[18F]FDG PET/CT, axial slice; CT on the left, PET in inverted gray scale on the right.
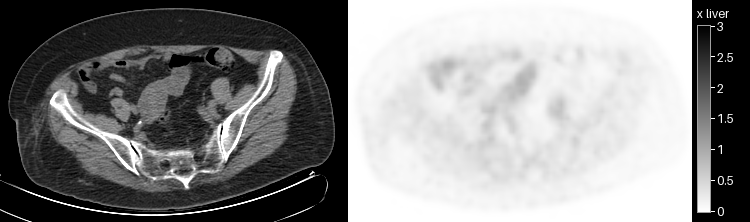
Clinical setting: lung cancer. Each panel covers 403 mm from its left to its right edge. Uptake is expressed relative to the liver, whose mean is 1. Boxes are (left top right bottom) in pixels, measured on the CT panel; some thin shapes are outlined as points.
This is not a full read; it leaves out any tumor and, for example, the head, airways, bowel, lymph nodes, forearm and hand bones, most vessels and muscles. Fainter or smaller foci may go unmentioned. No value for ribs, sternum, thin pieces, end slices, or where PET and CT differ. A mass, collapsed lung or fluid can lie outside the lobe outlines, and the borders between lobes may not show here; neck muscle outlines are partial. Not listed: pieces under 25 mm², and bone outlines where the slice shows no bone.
Pelvic level.
| Structure | Location | Uptake |
|---|---|---|
| left iliac artery | (209 100 216 104) | - |
| left iliac vein | (207 105 215 114) | - |
| right iliac vein | (131 106 137 114) | - |
| left deep back muscles | (196 175 212 184) | - |
| right deep back muscles | (155 179 180 190) | - |
| left gluteus maximus | outline 278,122 285,126 280,143 235,174 224,176 224,169 247,143 255,135 | mean uptake 0.3 times the liver's |
| right gluteus maximus | outline 84,153 130,173 150,188 134,188 88,171 75,156 | mean uptake 0.2 times the liver's |
| left gluteus medius | outline 285,68 291,71 294,79 294,91 288,107 280,116 263,123 244,137 243,132 248,122 276,92 280,74 | mean uptake 0.2 times the liver's |
| right gluteus medius | outline 53,121 58,121 103,145 115,158 110,159 89,150 80,152 65,147 52,133 | mean uptake 0.3 times the liver's |
| left gluteus minimus | (253 80 275 110) | - |
| left iliopsoas | outline 263,61 266,66 264,77 255,92 240,107 230,110 214,100 211,87 216,80 225,79 234,96 243,86 257,81 | mean uptake 0.2 times the liver's |
| right iliopsoas | (75 99 129 133) | mean uptake 0.3 times the liver's |
| left ilium | outline 273,51 280,52 282,57 274,69 269,90 248,112 237,142 224,160 221,146 223,123 259,89 265,79 | mean uptake 0.4 times the liver's |
| right ilium | outline 59,90 64,92 71,108 86,122 128,141 139,160 139,166 136,167 138,174 128,169 103,139 72,124 51,105 51,98 | mean uptake 0.4 times the liver's |
| sacrum | outline 219,126 222,161 217,171 196,173 188,182 188,187 175,177 152,179 143,173 139,154 132,142 153,151 188,151 192,154 192,163 201,166 207,152 205,146 | mean uptake 0.3 times the liver's |